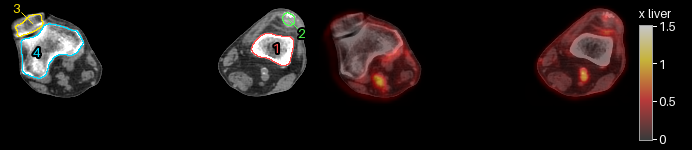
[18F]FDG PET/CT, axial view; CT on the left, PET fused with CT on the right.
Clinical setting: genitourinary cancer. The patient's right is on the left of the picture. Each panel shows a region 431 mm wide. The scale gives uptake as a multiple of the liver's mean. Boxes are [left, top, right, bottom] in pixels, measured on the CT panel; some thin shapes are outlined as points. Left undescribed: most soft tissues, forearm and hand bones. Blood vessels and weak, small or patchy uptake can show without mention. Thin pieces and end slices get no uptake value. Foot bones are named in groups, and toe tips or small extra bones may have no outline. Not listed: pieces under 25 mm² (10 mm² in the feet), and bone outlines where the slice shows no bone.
Knee region.
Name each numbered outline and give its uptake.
1: left femur, mean uptake 0.1 times the liver's
2: left patella
3: right patella, mean uptake 0.1 times the liver's
4: right femur, mean uptake 0.1 times the liver's